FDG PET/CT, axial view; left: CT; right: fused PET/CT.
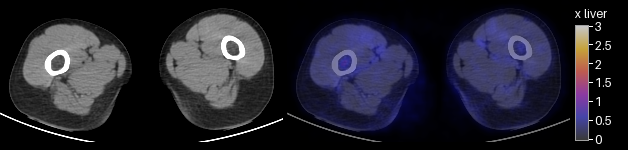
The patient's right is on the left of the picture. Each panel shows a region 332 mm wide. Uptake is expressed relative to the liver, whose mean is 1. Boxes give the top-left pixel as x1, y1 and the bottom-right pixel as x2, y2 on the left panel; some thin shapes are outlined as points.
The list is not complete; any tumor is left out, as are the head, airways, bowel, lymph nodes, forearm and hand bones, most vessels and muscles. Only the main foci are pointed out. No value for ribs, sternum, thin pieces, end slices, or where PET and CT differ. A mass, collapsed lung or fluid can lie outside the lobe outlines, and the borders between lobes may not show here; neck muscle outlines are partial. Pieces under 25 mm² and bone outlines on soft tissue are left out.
Upper thighs.
Right gluteus maximus, x1=53 y1=86 x2=85 y2=112, about 0.2 x liver. Left femur, x1=221 y1=35 x2=244 y2=59, about 0.4 x liver. Right femur, x1=45 y1=50 x2=69 y2=75, about 0.5 x liver.